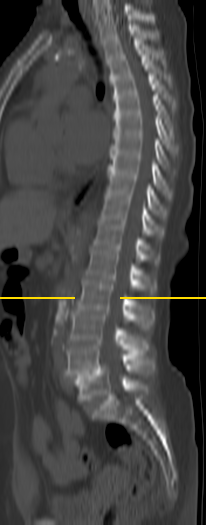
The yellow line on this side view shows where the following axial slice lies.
The slice is at L2.
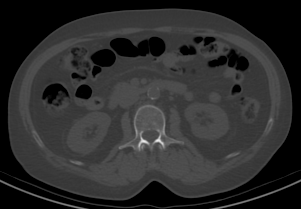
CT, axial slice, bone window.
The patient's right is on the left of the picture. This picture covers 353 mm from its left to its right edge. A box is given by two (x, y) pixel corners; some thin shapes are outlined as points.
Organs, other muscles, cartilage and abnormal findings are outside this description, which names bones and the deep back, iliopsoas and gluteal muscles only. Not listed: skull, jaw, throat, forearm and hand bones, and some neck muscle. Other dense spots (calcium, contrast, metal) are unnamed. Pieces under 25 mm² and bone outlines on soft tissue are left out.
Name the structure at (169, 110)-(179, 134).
Left psoas.
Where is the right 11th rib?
At (33, 130)-(41, 145).
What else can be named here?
Right psoas: (121, 115)-(131, 138)
L2 vertebra: outline (145, 105) (152, 105) (162, 112) (164, 133) (180, 143) (172, 142) (163, 147) (155, 142) (150, 147) (143, 142) (136, 151) (129, 145) (119, 148) (135, 138) (134, 117) (137, 110)
Right 12th rib: (70, 161)-(81, 164)
Left 11th rib: (266, 119)-(272, 131)
Left 12th rib: (227, 152)-(239, 157)
Left deep back muscles: (158, 145)-(212, 181)
Right deep back muscles: (93, 151)-(148, 183)